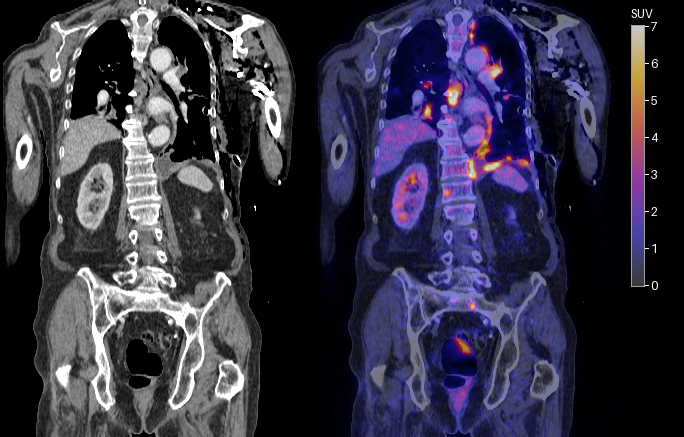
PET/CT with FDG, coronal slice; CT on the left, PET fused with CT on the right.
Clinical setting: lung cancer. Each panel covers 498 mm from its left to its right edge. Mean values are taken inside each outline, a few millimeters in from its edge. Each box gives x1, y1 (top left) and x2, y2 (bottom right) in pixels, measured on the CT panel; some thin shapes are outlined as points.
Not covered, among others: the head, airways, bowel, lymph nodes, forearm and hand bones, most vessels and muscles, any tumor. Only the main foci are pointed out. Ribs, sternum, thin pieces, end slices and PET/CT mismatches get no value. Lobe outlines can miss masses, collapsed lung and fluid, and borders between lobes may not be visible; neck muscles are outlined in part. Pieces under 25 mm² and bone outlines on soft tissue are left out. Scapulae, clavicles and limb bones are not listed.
The plane lies in the back part of the trunk.
Left kidney at x1=194 y1=210 x2=200 y2=220. The right kidney is at x1=76 y1=163 x2=111 y2=228, SUVmean 2.5. The liver is at x1=60 y1=116 x2=119 y2=175, SUVmean 2.0. Left lower lobe x1=169 y1=98 x2=213 y2=160: SUVmean 0.8. Right lower lobe, outline 129,68 133,69 132,83 127,94 130,102 124,107 125,113 120,124 121,130 117,127 120,103 119,99 115,97 119,96 121,92 114,80 105,83 111,93 109,93 105,85 99,85 96,88 96,100 91,113 70,117 74,86 105,79, SUVmean 0.8. Left upper lobe x1=158 y1=17 x2=209 y2=102: SUVmean 0.6. Right upper lobe, x1=74 y1=21 x2=132 y2=85, SUVmean 0.7. Spleen, x1=177 y1=165 x2=212 y2=192, SUVmean 2.2. Left atrium at x1=150 y1=101 x2=158 y2=112. The aorta is at x1=149 y1=49 x2=170 y2=70 and x1=148 y1=126 x2=169 y2=145, SUVmean 1.8. Pulmonary artery x1=164 y1=69 x2=177 y2=83: SUVmean 1.5. Left deep back muscles x1=147 y1=0 x2=163 y2=8: SUVmean 0.9. Right deep back muscles x1=120 y1=0 x2=135 y2=14: SUVmean 1.0. The right gluteus maximus is at x1=62 y1=411 x2=73 y2=427, SUVmean 0.6. Left gluteus medius, x1=211 y1=285 x2=247 y2=357, SUVmean 0.7. The right gluteus medius is at x1=49 y1=276 x2=86 y2=355, SUVmean 0.7. Left gluteus minimus, x1=202 y1=315 x2=218 y2=355, SUVmean 0.6. Left psoas outline 163,201 167,206 176,236 177,248 179,249 177,258 173,256 167,235: SUVmean 0.7. Left iliacus x1=190 y1=285 x2=212 y2=305: SUVmean 0.8. The right psoas is at x1=117 y1=197 x2=125 y2=239, SUVmean 0.6. Left hip bone, outline 218,272 223,272 229,279 230,284 227,284 220,295 212,300 212,305 202,317 201,337 204,351 202,363 193,373 193,387 189,397 179,408 173,410 168,399 176,387 178,368 180,367 180,360 187,338 178,321 185,310 187,302 191,308 198,309 205,306 208,300 213,297 216,290 215,279, SUVmean 0.4. The right hip bone is at outline 82,266 88,268 97,283 94,289 96,296 102,293 101,285 104,287 105,307 111,321 101,338 109,368 108,391 111,397 114,398 113,404 107,410 98,402 91,382 98,372 98,366 94,357 92,306 86,281 80,275 77,275 79,268, SUVmean 0.5. Sacrum, x1=105 y1=285 x2=184 y2=323, SUVmean 0.8 outside the focus. The vertebrae (parts of 15 levels) are at x1=139 y1=0 x2=144 y2=5 and x1=131 y1=8 x2=157 y2=16 and x1=131 y1=17 x2=153 y2=38 and x1=133 y1=39 x2=149 y2=55 and x1=133 y1=54 x2=144 y2=61 and x1=129 y1=94 x2=133 y2=95 and x1=127 y1=109 x2=130 y2=112 and x1=123 y1=120 x2=134 y2=123 and x1=122 y1=124 x2=143 y2=142 and x1=124 y1=143 x2=151 y2=158 and x1=125 y1=159 x2=154 y2=179 and x1=126 y1=180 x2=160 y2=202 and x1=129 y1=204 x2=158 y2=224 and x1=154 y1=229 x2=160 y2=239 and x1=129 y1=231 x2=136 y2=243 and x1=126 y1=251 x2=136 y2=263 and x1=157 y1=251 x2=165 y2=262 and x1=145 y1=264 x2=160 y2=269 and x1=114 y1=270 x2=136 y2=284 and x1=137 y1=272 x2=174 y2=290, SUVmean 1.8 away from the focus. The right ribs are at x1=124 y1=21 x2=127 y2=23 and x1=84 y1=28 x2=95 y2=37 and x1=73 y1=49 x2=80 y2=59 and x1=68 y1=69 x2=74 y2=76 and x1=67 y1=84 x2=71 y2=93 and x1=65 y1=101 x2=69 y2=108 and x1=64 y1=120 x2=67 y2=128 and x1=59 y1=148 x2=63 y2=158 and x1=56 y1=178 x2=59 y2=188 and x1=58 y1=216 x2=61 y2=222. Left ribs: outline 174,8 179,9 180,11 185,13 193,21 197,29 187,20 185,20 180,14 178,14 174,10 and x1=154 y1=21 x2=157 y2=25 and x1=204 y1=43 x2=210 y2=53 and x1=211 y1=62 x2=214 y2=70 and x1=211 y1=77 x2=215 y2=83 and x1=211 y1=92 x2=215 y2=100 and x1=208 y1=107 x2=214 y2=117 and x1=211 y1=128 x2=215 y2=138 and x1=215 y1=152 x2=218 y2=164 and x1=221 y1=180 x2=223 y2=190 and x1=224 y1=210 x2=228 y2=218.
Increased uptake in or close to the right kidney lies at x1=86 y1=216 x2=89 y2=218 and x1=93 y1=174 x2=99 y2=183; highest among them: peak SUV 5.6 in this picture.
There is a focus of increased uptake in the chest, near the midline, next to the right lower lobe (peak above SUV 7, the top of the scale), at x1=130 y1=83 x2=146 y2=106. There is a focus of increased uptake in the lower chest or upper abdomen, left of the midline, next to the spine (peak above SUV 7, the top of the scale), at x1=152 y1=159 x2=161 y2=179. A focus of increased uptake lies in the chest, left of the midline, next to the left lower lobe and the spleen, at x1=167 y1=161 x2=185 y2=170; peak above SUV 7, the top of the scale. There is a focus of increased uptake in the chest, left of the midline, next to the left upper lobe and the pulmonary artery (peak above SUV 7, the top of the scale), at x1=172 y1=62 x2=187 y2=78. Focal uptake in the chest, left of the midline, next to the left upper lobe and the spine, at x1=152 y1=23 x2=161 y2=42: peak SUV 6.9 in this picture. A focus of increased uptake lies in the right lung field, in or next to the right lower lobe, at x1=108 y1=103 x2=116 y2=117; peak SUV 6.9 in this picture.
There is also increased uptake at x1=141 y1=339 x2=154 y2=353 (peak SUV 6.2 in this picture).